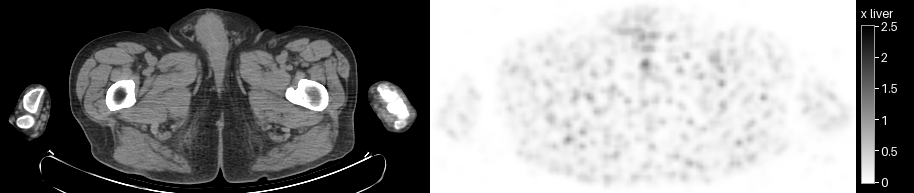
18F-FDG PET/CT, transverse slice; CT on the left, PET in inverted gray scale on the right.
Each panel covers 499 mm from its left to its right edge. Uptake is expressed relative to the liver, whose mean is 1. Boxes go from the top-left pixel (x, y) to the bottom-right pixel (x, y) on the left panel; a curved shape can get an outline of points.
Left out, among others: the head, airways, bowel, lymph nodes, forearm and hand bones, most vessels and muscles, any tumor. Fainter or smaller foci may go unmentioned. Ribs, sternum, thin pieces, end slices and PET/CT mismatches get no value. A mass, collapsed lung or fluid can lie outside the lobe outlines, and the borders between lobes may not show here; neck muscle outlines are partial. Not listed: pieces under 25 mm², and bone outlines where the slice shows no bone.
Upper thighs.
The left gluteus maximus is at (259, 124) to (334, 168), mean uptake 0.2 times the liver's. Right gluteus maximus, (116, 128) to (185, 170), mean uptake 0.2 times the liver's. The left femur is at (286, 79) to (328, 110), mean uptake 0.2 times the liver's. Right femur, (106, 79) to (135, 110), mean uptake 0.2 times the liver's.